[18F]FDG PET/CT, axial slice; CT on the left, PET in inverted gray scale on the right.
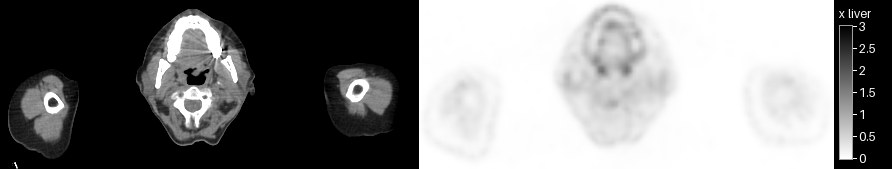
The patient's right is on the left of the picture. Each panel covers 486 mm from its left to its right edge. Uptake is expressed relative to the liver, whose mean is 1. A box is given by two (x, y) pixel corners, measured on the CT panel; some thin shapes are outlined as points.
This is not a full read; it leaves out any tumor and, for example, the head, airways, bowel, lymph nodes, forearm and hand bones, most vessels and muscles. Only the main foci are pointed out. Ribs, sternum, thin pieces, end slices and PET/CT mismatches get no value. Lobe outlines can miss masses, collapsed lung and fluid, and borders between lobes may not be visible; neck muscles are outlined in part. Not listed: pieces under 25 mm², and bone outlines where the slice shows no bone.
Level of the upper cervical spine.
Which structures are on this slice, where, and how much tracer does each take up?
Anatomy and uptake:
Left humerus: (347, 79)-(369, 101); mean uptake 0.3 times the liver's
Right humerus: (44, 92)-(62, 113); mean uptake 0.1 times the liver's
Cervical vertebra: outline (191, 87) (200, 91) (207, 89) (210, 92) (209, 106) (196, 119) (197, 126) (192, 118) (185, 116) (174, 104) (182, 99) (184, 92) and (172, 93)-(177, 98)
There is a focus of increased uptake at the level of the upper neck, left of the midline, in front of the spine (peak uptake 1.6 times the liver's mean), at (204, 65)-(209, 73). A focus of increased uptake lies at the level of the upper neck, right of the midline, in front of the spine, at (180, 66)-(185, 73); peak uptake 1.6 times the liver's mean.